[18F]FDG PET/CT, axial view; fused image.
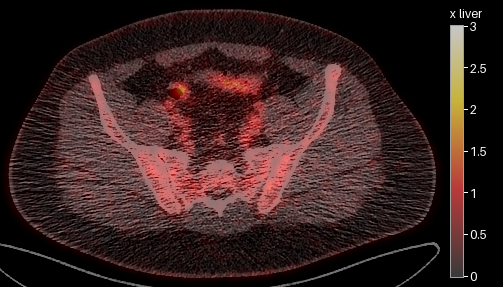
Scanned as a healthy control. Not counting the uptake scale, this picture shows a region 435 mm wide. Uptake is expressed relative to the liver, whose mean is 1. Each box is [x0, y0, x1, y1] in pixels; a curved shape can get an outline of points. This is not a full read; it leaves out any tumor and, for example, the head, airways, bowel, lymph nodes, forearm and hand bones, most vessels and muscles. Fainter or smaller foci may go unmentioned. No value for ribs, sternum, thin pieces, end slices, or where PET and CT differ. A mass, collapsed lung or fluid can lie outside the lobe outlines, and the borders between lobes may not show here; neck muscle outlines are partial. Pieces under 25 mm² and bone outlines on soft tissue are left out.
The slice passes through the pelvis.
| Structure | Location | Uptake |
|---|---|---|
| left iliac artery | [255, 102, 262, 109] | - |
| right iliac artery | [164, 101, 172, 109] | - |
| left iliac vein | [247, 116, 262, 134] | - |
| right iliac vein | [172, 113, 183, 124] | - |
| left deep back muscles | [226, 204, 252, 229] | mean uptake 0.2 times the liver's |
| right deep back muscles | [187, 205, 215, 231] | mean uptake 0.2 times the liver's |
| left gluteus maximus | [276, 169, 379, 223] | mean uptake 0.2 times the liver's |
| right gluteus maximus | [58, 165, 162, 228] | mean uptake 0.2 times the liver's |
| left gluteus medius | [295, 84, 375, 184] | mean uptake 0.3 times the liver's |
| right gluteus medius | outline 64,98 75,99 86,131 102,149 134,169 142,178 142,186 130,188 112,178 78,168 62,157 58,133 59,107 | mean uptake 0.2 times the liver's |
| left gluteus minimus | outline 343,79 346,82 346,100 342,118 328,137 318,141 335,114 338,85 | - |
| right gluteus minimus | outline 82,89 88,89 91,95 101,128 126,153 126,157 107,148 87,131 79,112 | mean uptake 0.2 times the liver's |
| left iliopsoas | [258, 72, 326, 141] | mean uptake 0.3 times the liver's |
| right iliopsoas | [107, 87, 169, 143] | mean uptake 0.3 times the liver's |
| left ilium | outline 329,64 340,67 331,118 319,137 300,156 280,200 269,211 259,212 258,199 263,194 275,155 273,145 289,144 312,126 326,100 324,70 | mean uptake 0.7 times the liver's |
| right ilium | outline 90,75 97,76 103,97 121,128 141,144 155,145 160,149 158,157 165,165 178,211 166,211 158,203 132,153 102,128 | mean uptake 0.7 times the liver's |
| sacrum | [159, 145, 274, 215] | mean uptake 0.7 times the liver's |